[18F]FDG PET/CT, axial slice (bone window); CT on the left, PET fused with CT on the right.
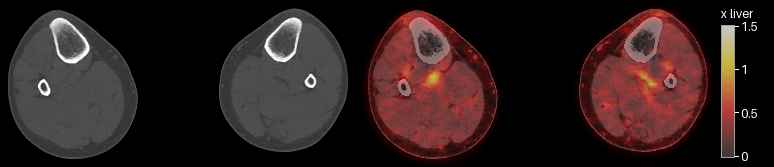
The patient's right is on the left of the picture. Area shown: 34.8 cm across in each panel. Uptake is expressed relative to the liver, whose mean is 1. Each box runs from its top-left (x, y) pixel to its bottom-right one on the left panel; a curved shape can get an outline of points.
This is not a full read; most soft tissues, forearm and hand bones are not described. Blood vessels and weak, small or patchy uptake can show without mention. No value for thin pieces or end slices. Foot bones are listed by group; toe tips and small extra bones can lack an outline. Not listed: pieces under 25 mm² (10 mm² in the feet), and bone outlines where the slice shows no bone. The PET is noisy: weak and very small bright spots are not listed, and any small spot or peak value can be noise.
Lower legs.
The left fibula is at (305, 73) to (316, 88). Right fibula at (38, 78) to (50, 95). The left tibia is at (265, 16) to (302, 62), mean uptake 0.1 times the liver's. Right tibia, (50, 16) to (89, 63), mean uptake 0.1 times the liver's.